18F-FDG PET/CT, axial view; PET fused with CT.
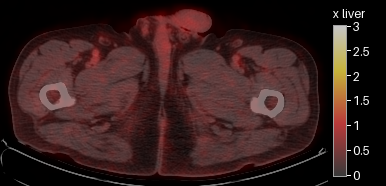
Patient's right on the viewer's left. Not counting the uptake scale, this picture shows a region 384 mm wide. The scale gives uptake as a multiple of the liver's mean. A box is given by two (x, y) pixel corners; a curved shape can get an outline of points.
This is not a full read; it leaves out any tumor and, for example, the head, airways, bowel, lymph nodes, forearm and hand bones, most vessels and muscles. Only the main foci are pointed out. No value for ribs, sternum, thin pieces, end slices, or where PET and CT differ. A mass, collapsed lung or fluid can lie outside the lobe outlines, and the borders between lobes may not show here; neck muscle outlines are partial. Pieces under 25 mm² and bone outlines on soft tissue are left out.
Level of the upper thighs, below the pelvic bones.
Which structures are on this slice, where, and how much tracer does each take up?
| Structure | Location | Uptake |
|---|---|---|
| left gluteus maximus | (193, 129)-(279, 163) | about 0.3 x liver |
| right gluteus maximus | (39, 124)-(128, 158) | about 0.3 x liver |
| left femur | (251, 89)-(283, 117) | about 0.3 x liver |
| right femur | (39, 82)-(75, 109) | about 0.3 x liver |